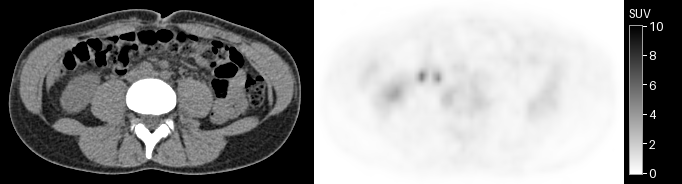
PET/CT with FDG, axial slice; left: CT; right: PET, darker meaning more uptake.
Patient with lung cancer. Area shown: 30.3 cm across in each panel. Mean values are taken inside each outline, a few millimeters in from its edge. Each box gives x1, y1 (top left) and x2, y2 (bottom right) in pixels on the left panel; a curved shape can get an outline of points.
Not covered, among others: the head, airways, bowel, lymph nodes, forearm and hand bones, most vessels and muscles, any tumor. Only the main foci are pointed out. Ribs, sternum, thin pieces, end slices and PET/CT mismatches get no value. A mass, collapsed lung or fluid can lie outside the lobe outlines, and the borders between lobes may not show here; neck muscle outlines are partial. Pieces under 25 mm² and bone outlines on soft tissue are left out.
Abdominal level.
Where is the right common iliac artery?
At x1=140 y1=62 x2=151 y2=70.
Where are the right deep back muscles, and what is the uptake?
At x1=81 y1=133 x2=143 y2=164; SUVmean 0.4.
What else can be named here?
Vertebrae (parts of two levels): x1=125 y1=79 x2=175 y2=114 and x1=167 y1=121 x2=174 y2=128 and x1=135 y1=124 x2=167 y2=157; SUVmean 1.4
Right kidney: x1=61 y1=74 x2=97 y2=112; SUVmean 2.3
Left common iliac vein: x1=149 y1=71 x2=157 y2=75
Right psoas: x1=90 y1=79 x2=125 y2=119; SUVmean 0.6
Left deep back muscles: x1=157 y1=130 x2=220 y2=164; SUVmean 0.5
Liver: x1=47 y1=64 x2=59 y2=84
Left common iliac artery: x1=161 y1=71 x2=169 y2=78
Left psoas: x1=178 y1=79 x2=211 y2=116; SUVmean 0.5
There is increased uptake at x1=106 y1=73 x2=109 y2=79 (peak SUV 5.1 in this picture).